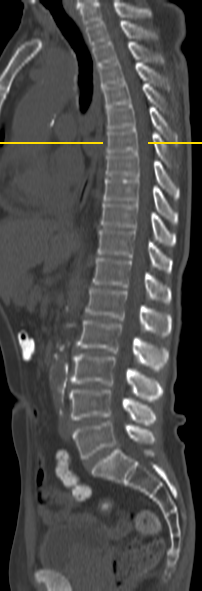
Sagittal CT along the spine; the yellow line, broken over the vertebra, marks the level of the next picture.
The line crosses the T7 vertebral body.
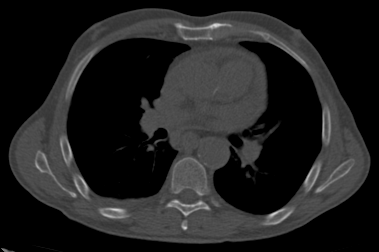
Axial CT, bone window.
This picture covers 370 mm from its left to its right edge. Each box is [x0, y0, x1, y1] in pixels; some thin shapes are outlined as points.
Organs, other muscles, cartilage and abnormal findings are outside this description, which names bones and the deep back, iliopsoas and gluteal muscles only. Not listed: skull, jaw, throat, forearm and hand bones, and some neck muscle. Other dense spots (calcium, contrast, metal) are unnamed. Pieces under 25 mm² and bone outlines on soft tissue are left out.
[{"structure": "part of T6", "location": "[181, 220, 186, 229]"}, {"structure": "T7 vertebra", "location": "[172, 158, 206, 196] and [165, 200, 211, 216]"}, {"structure": "left 4th rib", "location": "[269, 36, 309, 71]"}, {"structure": "left 5th rib", "location": "[322, 107, 329, 145]"}, {"structure": "left 6th rib", "location": "[304, 163, 320, 192]"}, {"structure": "left 7th rib", "location": "[261, 207, 292, 225]"}, {"structure": "right 4th rib", "location": "outline 93,50 94,52 78,76 69,99 65,99 68,84 76,67"}, {"structure": "right 5th rib", "location": "[61, 136, 72, 166]"}, {"structure": "right 6th rib", "location": "[75, 175, 89, 199]"}, {"structure": "right 7th rib", "location": "[99, 209, 129, 217]"}, {"structure": "sternum", "location": "[178, 24, 214, 39]"}, {"structure": "left scapula", "location": "outline 350,159 353,160 353,164 343,176 322,190 316,191 338,166"}, {"structure": "right scapula", "location": "outline 39,151 45,156 48,166 58,182 73,192 75,196 64,190 48,173 41,172 36,167 34,161"}, {"structure": "left deep back muscles", "location": "[190, 213, 234, 231]"}, {"structure": "right deep back muscles", "location": "[142, 210, 180, 229]"}]